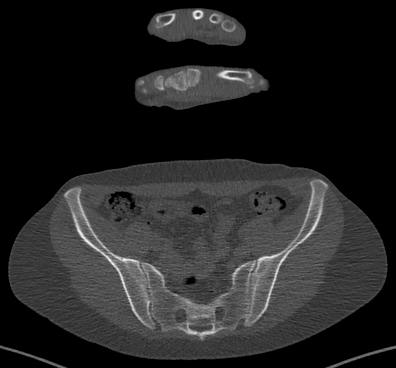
CT, axial slice, bone window.
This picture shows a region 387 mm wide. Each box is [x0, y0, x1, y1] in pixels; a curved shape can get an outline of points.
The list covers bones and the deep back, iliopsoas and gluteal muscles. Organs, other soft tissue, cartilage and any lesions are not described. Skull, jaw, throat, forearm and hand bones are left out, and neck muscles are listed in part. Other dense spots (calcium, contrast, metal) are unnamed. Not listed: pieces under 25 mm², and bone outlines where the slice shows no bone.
Pelvis.
Anatomy:
Left iliac bone: outline 310,178 320,178 328,184 317,225 280,264 266,310 251,325 245,325 249,313 250,278 255,268 253,261 262,255 274,254 298,233 309,213
Right iliac bone: outline 75,186 81,188 81,205 98,237 119,255 143,263 140,267 151,300 152,328 142,324 133,313 116,269 79,236 64,196
Sacrum: [142, 261, 254, 339]
Left gluteus maximus: outline 316,274 323,275 323,279 308,300 274,325 259,327 276,301 291,294
Right gluteus maximus: outline 70,275 84,278 98,291 114,298 154,336 122,327 93,307 70,284
Left gluteus medius: outline 332,206 340,211 341,217 340,239 334,254 288,290 276,294 279,275 287,261 318,234
Right gluteus medius: outline 55,228 63,229 117,277 120,296 65,267 53,250 50,234
Right gluteus minimus: [62, 209, 98, 256]
Left iliopsoas muscle: [241, 196, 309, 253]
Right iliopsoas muscle: [88, 211, 154, 256]